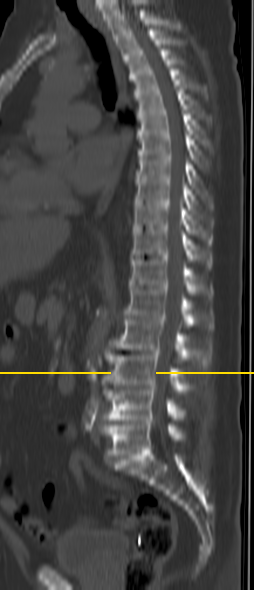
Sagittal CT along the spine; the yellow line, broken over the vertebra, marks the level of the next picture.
Level: L3.
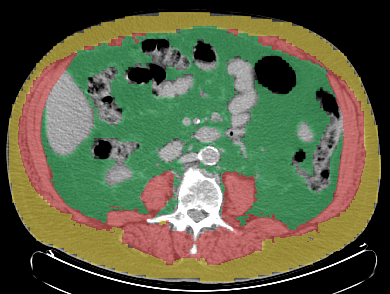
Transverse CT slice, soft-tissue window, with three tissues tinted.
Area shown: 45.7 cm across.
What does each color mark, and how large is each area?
Yellow: subcutaneous fat, 267 cm²
Green: visceral fat, 401 cm²
Red: skeletal muscle, 218 cm²